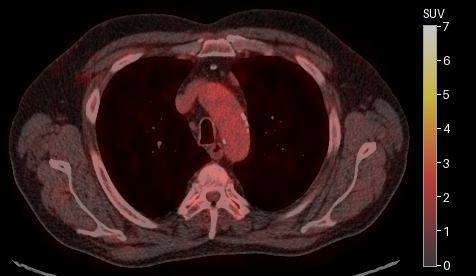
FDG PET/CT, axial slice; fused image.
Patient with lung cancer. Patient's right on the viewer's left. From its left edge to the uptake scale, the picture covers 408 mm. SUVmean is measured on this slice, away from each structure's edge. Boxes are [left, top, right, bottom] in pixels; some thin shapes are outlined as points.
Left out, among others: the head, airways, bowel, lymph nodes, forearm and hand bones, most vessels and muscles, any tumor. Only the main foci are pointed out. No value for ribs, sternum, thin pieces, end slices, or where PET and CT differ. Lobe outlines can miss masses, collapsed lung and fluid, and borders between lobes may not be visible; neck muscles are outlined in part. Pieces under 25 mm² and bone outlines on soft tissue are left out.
Chest.
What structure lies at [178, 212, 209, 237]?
Right paraspinal muscles, mean SUV 0.6.
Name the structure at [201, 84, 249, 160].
Aorta, mean SUV 1.9.
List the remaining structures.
Left scapula: outline 367,142 373,142 375,149 359,162 353,186 333,207 329,216 333,223 302,230 306,224 324,216 348,189 354,178 357,154
Right scapula: outline 51,159 68,163 71,187 79,200 100,222 120,231 124,238 80,231 93,231 96,222 77,202 70,190 67,175 51,166
Left ribs: [298, 58, 323, 83] and [328, 112, 340, 152] and [228, 185, 248, 212] and [287, 203, 306, 215]
Left paraspinal muscles: [219, 212, 249, 234]; mean SUV 0.6
Vertebrae (parts of two levels): [198, 164, 229, 183] and outline 202,187 212,189 208,189 204,193 209,206 205,206 200,211 185,218 185,210 201,195 and outline 216,189 223,189 224,195 240,209 243,217 234,217 223,206 218,205 217,209 216,203 221,198 221,192 and [210, 210, 217, 237]; mean SUV 1.5
Lower lobe of the left lung: [234, 166, 295, 209]; mean SUV 0.3
Upper lobe of the right lung: [97, 58, 209, 215]; mean SUV 0.4
Sternum: [199, 37, 233, 56]
Right ribs: [111, 55, 140, 72] and [87, 90, 98, 123] and outline 94,155 100,159 110,183 124,202 153,226 133,222 111,202 97,177 and [178, 185, 196, 213]
Upper lobe of the left lung: [234, 58, 327, 197]; mean SUV 0.4